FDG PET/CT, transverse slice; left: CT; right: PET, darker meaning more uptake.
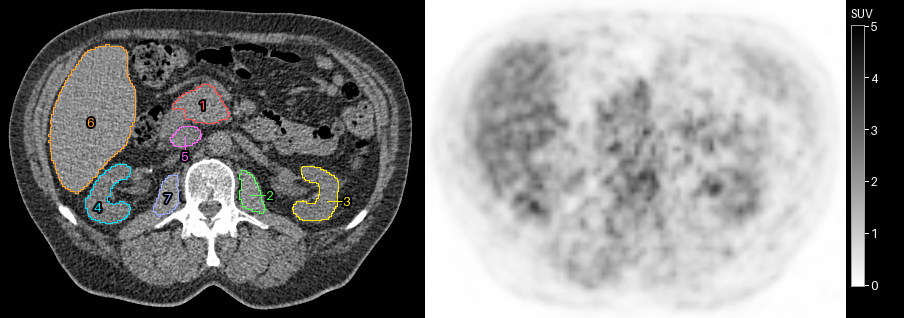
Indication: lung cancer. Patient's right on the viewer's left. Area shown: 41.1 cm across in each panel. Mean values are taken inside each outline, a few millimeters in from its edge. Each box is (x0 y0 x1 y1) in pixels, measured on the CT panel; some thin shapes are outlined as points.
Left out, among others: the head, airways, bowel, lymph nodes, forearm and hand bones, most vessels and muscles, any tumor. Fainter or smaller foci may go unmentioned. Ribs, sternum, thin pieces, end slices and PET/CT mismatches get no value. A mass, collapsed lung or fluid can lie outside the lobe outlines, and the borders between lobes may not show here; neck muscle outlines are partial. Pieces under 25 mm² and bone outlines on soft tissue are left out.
Abdomen.
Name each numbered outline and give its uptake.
1: pancreas, mean SUV 2.0
2: left psoas muscle, mean SUV 1.2
3: left kidney, mean SUV 2.1
4: right kidney, mean SUV 2.3
5: IVC, mean SUV 1.7
6: liver, mean SUV 2.2
7: right psoas muscle, mean SUV 1.1
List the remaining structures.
Aorta: (207 130 232 154); mean SUV 2.0
Left paraspinal muscles: (221 226 300 282); mean SUV 0.9
Right paraspinal muscles: (124 229 203 280); mean SUV 1.4
Vertebrae (parts of two levels): outline 204,160 217,160 231,169 234,177 232,202 266,228 241,219 235,223 235,236 232,236 223,217 212,219 222,208 217,199 201,200 197,204 204,217 195,218 187,236 182,236 184,224 178,219 156,226 187,205 185,178 188,169 and outline 198,220 203,221 207,231 212,234 212,248 218,258 217,265 207,263 210,238 206,234 196,236 193,233 and (215 220 226 233); mean SUV 2.4
Right rib: (59 204 75 223)
Left rib: (347 210 366 228)